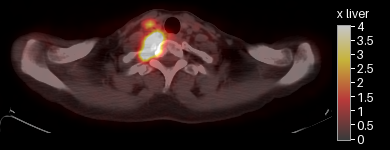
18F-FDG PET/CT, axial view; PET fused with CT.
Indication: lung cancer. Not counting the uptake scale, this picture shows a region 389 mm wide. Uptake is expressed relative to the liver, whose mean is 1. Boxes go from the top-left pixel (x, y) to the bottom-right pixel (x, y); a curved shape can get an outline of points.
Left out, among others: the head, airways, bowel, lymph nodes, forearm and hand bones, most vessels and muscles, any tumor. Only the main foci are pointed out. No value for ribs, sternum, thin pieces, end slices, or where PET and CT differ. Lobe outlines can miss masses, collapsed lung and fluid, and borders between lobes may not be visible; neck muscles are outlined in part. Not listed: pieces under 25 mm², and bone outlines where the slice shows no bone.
The slice passes through the thoracic inlet.
Outlined structures:
Left lobe of the thyroid: (179, 18) to (187, 28)
Right lobe of the thyroid: (159, 16) to (167, 24)
Left paraspinal muscles: (172, 73) to (192, 93); about 0.3 x liver
Right paraspinal muscles: (143, 72) to (162, 90); about 0.4 x liver
Left clavicle: (251, 48) to (291, 65)
Right clavicle: (48, 44) to (90, 62); about 0.3 x liver
Left scapula: (282, 45) to (311, 82)
Right scapula: (23, 40) to (63, 86)
Vertebrae (parts of two levels): (155, 40) to (182, 57) and outline (181, 60) (185, 61) (186, 64) (174, 73) (168, 87) (165, 89) (166, 79) (164, 74) (151, 65) (150, 61) (158, 62) (169, 68) and (139, 65) to (151, 74) and (185, 65) to (197, 74)
Right ribs: (124, 52) to (138, 62) and (122, 57) to (150, 75)
Left ribs: (183, 42) to (211, 62) and (184, 57) to (212, 76)
There is a focus of increased uptake in the lower neck, right of the midline, next to the spine (peak above the display maximum of 4 x liver), at (137, 19) to (171, 61).